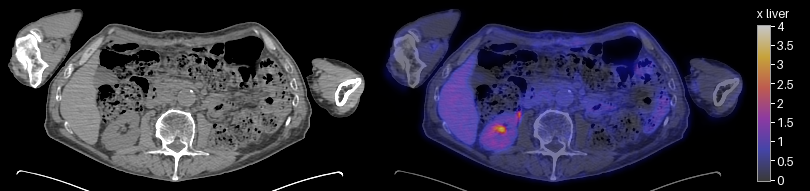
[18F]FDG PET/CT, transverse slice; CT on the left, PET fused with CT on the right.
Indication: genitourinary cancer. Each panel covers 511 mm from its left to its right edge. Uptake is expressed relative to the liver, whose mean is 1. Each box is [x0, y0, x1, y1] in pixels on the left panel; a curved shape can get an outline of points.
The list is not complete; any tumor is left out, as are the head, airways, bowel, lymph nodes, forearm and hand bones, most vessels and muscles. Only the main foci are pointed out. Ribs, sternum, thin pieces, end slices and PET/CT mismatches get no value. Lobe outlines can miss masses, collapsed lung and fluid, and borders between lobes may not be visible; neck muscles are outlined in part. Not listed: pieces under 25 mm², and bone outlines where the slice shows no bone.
Abdomen.
Gallbladder [93, 67, 115, 85]: mean uptake 0.3 times the liver's. Right kidney, [102, 116, 137, 149], mean uptake 1.3 times the liver's. The liver is at [60, 51, 101, 144], here 1.0 times the whole liver's mean. The pancreas is at [165, 78, 181, 87]. Aorta, [176, 89, 194, 106], mean uptake 0.8 times the liver's. Inferior vena cava, [155, 91, 173, 104], mean uptake 0.8 times the liver's. Left deep back muscles, [179, 156, 231, 176], mean uptake 0.3 times the liver's. Right deep back muscles [121, 156, 172, 176]: mean uptake 0.4 times the liver's. The left psoas is at [198, 117, 210, 146], mean uptake 0.2 times the liver's. The right psoas is at [140, 118, 153, 146], mean uptake 0.2 times the liver's. Left humerus, [335, 78, 360, 105], mean uptake 0.2 times the liver's. Right humerus, [16, 34, 47, 86], mean uptake 0.2 times the liver's. The vertebra is at outline 167,111 184,113 190,117 194,132 190,144 196,151 208,154 180,155 176,164 176,179 173,179 176,163 172,154 146,153 158,151 163,146 161,138 155,134 156,123, mean uptake 0.5 times the liver's. The right ribs are at [64, 68, 71, 77] and [57, 87, 60, 100] and [65, 122, 71, 132]. Left ribs: [291, 79, 296, 88] and [292, 96, 298, 105] and [286, 118, 289, 125].
On PET there is increased uptake at [115, 125, 127, 133], in or next to the right kidney (peak uptake 3.3 times the liver's mean).